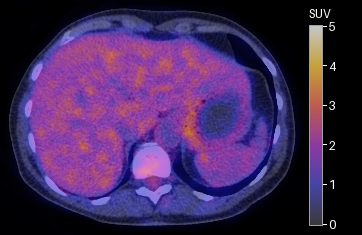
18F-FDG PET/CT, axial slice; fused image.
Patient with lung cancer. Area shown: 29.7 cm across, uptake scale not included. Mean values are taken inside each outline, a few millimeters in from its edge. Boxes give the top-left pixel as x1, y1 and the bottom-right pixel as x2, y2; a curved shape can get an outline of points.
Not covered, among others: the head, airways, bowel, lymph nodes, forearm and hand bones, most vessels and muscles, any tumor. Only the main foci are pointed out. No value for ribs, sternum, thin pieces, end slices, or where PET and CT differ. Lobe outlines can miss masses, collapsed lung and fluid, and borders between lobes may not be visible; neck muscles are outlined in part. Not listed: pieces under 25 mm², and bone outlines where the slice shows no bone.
Level of the lung bases and upper abdomen.
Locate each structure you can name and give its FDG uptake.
Liver x1=31 y1=34 x2=247 y2=196: SUVmean about 2.1. Left lower lobe: outline 177,157 187,179 206,189 235,186 249,178 266,157 267,159 256,176 239,190 216,196 197,190 180,177 174,168 and x1=250 y1=61 x2=275 y2=99. Left upper lobe: x1=228 y1=35 x2=261 y2=63. The spleen is at x1=194 y1=117 x2=267 y2=185, SUVmean about 1.8. Stomach, x1=171 y1=78 x2=252 y2=151, SUVmean about 1.5. Aorta, x1=154 y1=123 x2=179 y2=146, SUVmean about 1.4. Inferior vena cava: x1=122 y1=124 x2=135 y2=137. Left deep back muscles, x1=160 y1=191 x2=213 y2=213, SUVmean about 0.9. Right deep back muscles, x1=105 y1=192 x2=150 y2=214, SUVmean about 0.8. Vertebra: x1=133 y1=147 x2=170 y2=177 and x1=137 y1=186 x2=170 y2=203. Right ribs at x1=63 y1=32 x2=71 y2=42 and x1=32 y1=63 x2=41 y2=79 and x1=25 y1=100 x2=31 y2=116 and x1=29 y1=134 x2=33 y2=149 and x1=45 y1=177 x2=64 y2=194 and x1=91 y1=198 x2=107 y2=203. The left ribs are at x1=262 y1=58 x2=275 y2=74 and x1=276 y1=94 x2=281 y2=108 and x1=274 y1=124 x2=279 y2=142 and x1=251 y1=166 x2=265 y2=183 and x1=196 y1=192 x2=213 y2=199.